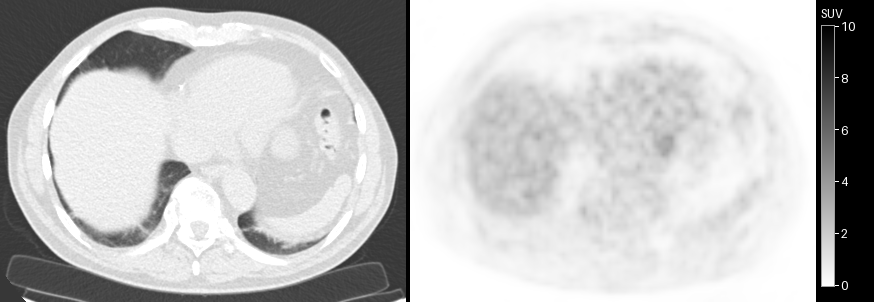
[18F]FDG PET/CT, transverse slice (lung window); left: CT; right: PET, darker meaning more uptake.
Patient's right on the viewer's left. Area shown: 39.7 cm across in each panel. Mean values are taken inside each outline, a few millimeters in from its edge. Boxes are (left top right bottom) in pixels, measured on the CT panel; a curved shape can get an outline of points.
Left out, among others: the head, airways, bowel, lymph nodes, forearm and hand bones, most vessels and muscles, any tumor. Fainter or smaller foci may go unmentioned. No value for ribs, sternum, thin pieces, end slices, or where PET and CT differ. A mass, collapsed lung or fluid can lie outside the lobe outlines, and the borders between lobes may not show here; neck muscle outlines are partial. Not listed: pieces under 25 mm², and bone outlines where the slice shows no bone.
Level of the lung bases and upper abdomen.
On this slice:
Liver: (51 72 168 226); SUVmean 2.0
Left lower lobe: (243 230 280 251) and (238 212 252 228)
Right lower lobe: outline 54,178 73,214 96,227 103,236 120,234 124,238 138,231 136,237 142,239 131,244 113,243 115,246 92,240 67,214 58,197 and (160 161 189 187) and (149 191 169 224) and (47 143 54 168)
Right middle lobe: outline 124,30 177,42 190,47 191,51 175,60 157,83 133,71 109,71 106,68 77,75 58,102 67,76 98,46; SUVmean 0.4
Spleen: outline 340,175 348,175 350,189 333,219 324,226 304,234 291,234 268,222 272,216 287,218 310,209 320,202; SUVmean 1.3
Stomach: (272 130 296 157)
Myocardium: (226 75 297 157); SUVmean 2.0
Right atrium: (171 96 217 152); SUVmean 1.7
Right ventricle: (189 56 287 128); SUVmean 1.8
Aorta: (223 170 256 211); SUVmean 1.5
Inferior vena cava: (174 133 210 163)
Left deep back muscles: (203 247 256 277); SUVmean 0.8
Right deep back muscles: (137 244 190 275); SUVmean 0.6
Sternum: (202 27 214 35)
Vertebrae (parts of three levels): (180 182 220 237) and outline 177,233 187,236 189,240 197,241 198,243 200,241 214,240 207,248 195,254 190,246 178,239 and (226 246 231 251) and (192 261 197 274); SUVmean 1.4
Right ribs: (63 49 86 74) and (44 101 53 126) and (43 155 51 178) and outline 170,204 176,218 176,225 171,234 165,241 142,252 137,251 164,231 167,225 165,211 and (57 207 90 248)
Left ribs: (321 55 340 77) and (355 106 364 132) and (357 155 365 183) and (320 212 350 248) and outline 223,219 241,243 285,263 261,262 241,251 224,234 221,226